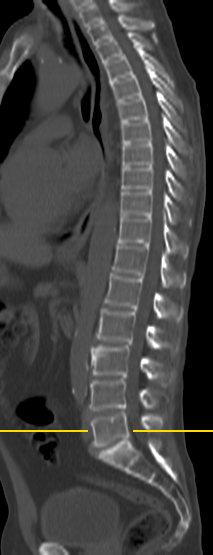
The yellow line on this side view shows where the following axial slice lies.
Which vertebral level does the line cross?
The line runs through the body of L5.
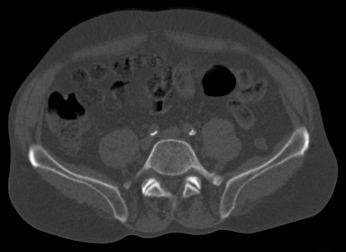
Transverse CT slice, bone window.
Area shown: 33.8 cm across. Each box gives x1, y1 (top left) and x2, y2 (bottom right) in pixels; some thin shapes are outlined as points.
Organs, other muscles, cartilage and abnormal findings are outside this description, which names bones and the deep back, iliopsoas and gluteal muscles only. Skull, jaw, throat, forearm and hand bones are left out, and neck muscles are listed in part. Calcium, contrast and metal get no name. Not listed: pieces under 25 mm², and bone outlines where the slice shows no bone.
| Structure | Location |
|---|---|
| L5 | x1=138 y1=140 x2=211 y2=177 and x1=146 y1=183 x2=175 y2=207 and x1=182 y1=183 x2=198 y2=197 |
| left iliac bone | outline 301,124 309,134 308,148 303,154 290,157 244,183 235,197 234,208 221,219 219,201 226,181 274,157 296,126 |
| right iliac bone | outline 32,143 40,144 70,171 117,186 128,209 125,222 115,217 109,201 91,186 33,166 29,159 |
| sacrum | x1=212 y1=175 x2=223 y2=185 and x1=124 y1=181 x2=131 y2=188 |
| left paraspinal muscles | x1=179 y1=197 x2=215 y2=227 |
| right paraspinal muscles | x1=132 y1=197 x2=169 y2=230 |
| left gluteus medius | x1=238 y1=157 x2=302 y2=203 |
| right gluteus medius | outline 39,171 51,172 89,187 106,201 108,211 102,213 88,203 61,193 42,180 |
| left psoas muscle | x1=201 y1=120 x2=238 y2=160 |
| left iliacus muscle | outline 284,135 286,135 286,139 271,156 248,168 235,171 235,167 243,161 256,155 268,154 |
| right psoas muscle | x1=101 y1=131 x2=138 y2=165 |
| right iliacus muscle | x1=67 y1=164 x2=101 y2=176 |